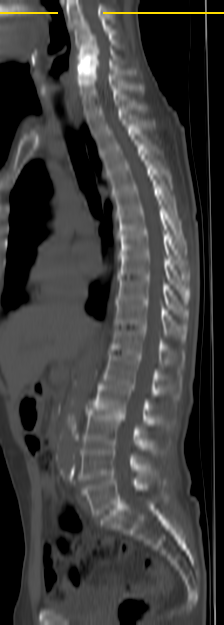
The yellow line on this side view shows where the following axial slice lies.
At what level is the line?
Level: C2.
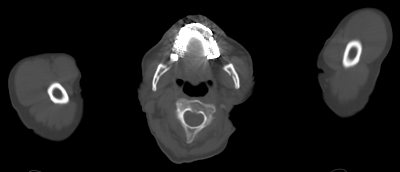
Transverse CT slice, bone window.
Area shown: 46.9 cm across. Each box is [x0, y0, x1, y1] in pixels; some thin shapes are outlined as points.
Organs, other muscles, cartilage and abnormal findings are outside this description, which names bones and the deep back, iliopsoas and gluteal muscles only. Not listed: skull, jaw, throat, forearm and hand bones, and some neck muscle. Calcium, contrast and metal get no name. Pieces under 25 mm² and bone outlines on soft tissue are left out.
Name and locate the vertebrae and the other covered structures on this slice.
Labeled structures:
- C2 vertebra: [176, 100, 215, 142]
- Left humerus: [343, 38, 362, 67]
- Right humerus: [47, 81, 68, 104]